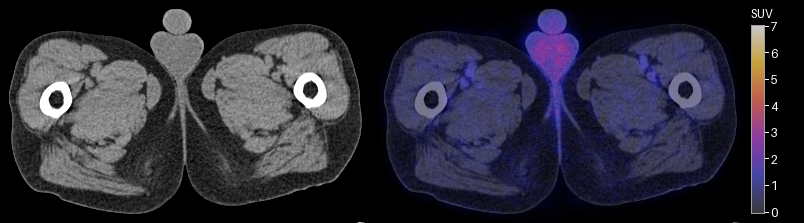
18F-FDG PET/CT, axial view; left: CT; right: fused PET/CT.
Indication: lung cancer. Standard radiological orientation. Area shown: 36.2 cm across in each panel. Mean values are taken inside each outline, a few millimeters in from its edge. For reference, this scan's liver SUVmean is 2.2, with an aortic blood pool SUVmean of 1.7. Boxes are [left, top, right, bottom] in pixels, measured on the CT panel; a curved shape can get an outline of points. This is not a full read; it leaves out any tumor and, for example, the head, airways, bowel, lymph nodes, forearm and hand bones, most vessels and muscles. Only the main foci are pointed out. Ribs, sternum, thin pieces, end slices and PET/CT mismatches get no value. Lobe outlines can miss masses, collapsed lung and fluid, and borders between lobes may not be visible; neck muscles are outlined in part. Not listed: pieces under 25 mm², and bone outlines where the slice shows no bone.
Level of the upper thighs, below the pelvic bones.
Left gluteus maximus [263, 121, 322, 173]: mean SUV 0.5. Right gluteus maximus, [46, 143, 118, 189], mean SUV 0.5. Left femur [294, 72, 326, 107]: mean SUV 0.4. Right femur, [40, 82, 71, 118], mean SUV 0.3.